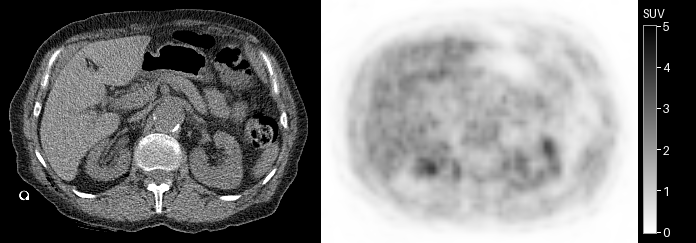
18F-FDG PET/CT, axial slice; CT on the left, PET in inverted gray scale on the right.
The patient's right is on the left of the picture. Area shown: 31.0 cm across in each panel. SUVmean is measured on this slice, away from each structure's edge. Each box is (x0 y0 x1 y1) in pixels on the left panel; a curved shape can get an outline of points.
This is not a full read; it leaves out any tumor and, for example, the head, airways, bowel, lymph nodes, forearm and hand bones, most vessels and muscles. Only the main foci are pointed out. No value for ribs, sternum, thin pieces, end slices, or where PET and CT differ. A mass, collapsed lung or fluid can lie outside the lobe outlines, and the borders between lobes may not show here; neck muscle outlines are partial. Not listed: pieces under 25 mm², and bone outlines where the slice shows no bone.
Abdominal level.
Left kidney, (190 132 242 188), mean SUV 2.2. The right kidney is at (86 140 129 180), mean SUV 2.4. Liver (39 35 149 180): mean SUV 2.0. Pancreas outline 166,72 177,73 191,81 205,103 206,111 198,111 177,86 166,82 144,86 147,81 155,80 159,73: mean SUV 1.3. Spleen at (253 144 278 177). Stomach with its contents (139 43 211 80): mean SUV 0.6. The aorta is at (153 100 185 129), mean SUV 1.6. IVC: (130 112 141 120). Portal or splenic vein, (113 86 155 108), mean SUV 1.5. Left paraspinal muscles (166 187 225 220): mean SUV 1.1. Right paraspinal muscles (90 190 152 217): mean SUV 1.1. The left psoas muscle is at (181 161 186 173). The vertebrae (parts of two levels) are at (139 133 178 151) and (147 184 168 211). Right ribs at (33 103 40 114) and (36 150 44 165) and (73 190 92 197). Left ribs: (281 112 286 126) and (264 169 275 182) and (222 195 240 199).